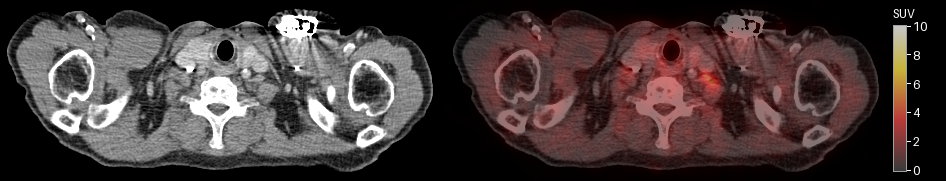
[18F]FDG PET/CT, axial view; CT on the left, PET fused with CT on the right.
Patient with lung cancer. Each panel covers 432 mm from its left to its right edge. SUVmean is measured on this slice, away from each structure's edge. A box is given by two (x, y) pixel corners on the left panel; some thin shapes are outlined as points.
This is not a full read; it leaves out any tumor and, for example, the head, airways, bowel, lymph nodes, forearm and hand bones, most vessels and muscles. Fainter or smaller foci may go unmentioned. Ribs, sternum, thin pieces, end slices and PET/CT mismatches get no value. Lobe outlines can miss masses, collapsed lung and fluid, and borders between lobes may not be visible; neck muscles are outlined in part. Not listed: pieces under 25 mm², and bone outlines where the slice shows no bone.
Level of the lower cervical spine.
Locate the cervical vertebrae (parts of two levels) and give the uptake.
At (204, 77)-(232, 85) and outline (202, 83) (211, 86) (233, 84) (237, 101) (258, 103) (247, 106) (243, 114) (234, 114) (223, 124) (221, 148) (210, 145) (213, 126) (208, 118) (197, 114) (189, 103) (180, 100) (182, 97) (201, 100); SUVmean 1.8.
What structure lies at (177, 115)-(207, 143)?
Right deep back muscles (part), SUVmean 1.1.
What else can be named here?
Right humerus: (49, 49)-(95, 105); SUVmean 0.8
Left scapula: (357, 123)-(384, 147) and (327, 86)-(334, 102); SUVmean 0.6
Left humerus: (348, 59)-(393, 117); SUVmean 0.5
Right thyroid lobe: (190, 38)-(210, 67); SUVmean 2.1
Left clavicle: (307, 96)-(337, 130); SUVmean 1.1
Right scapula: (52, 105)-(80, 133); SUVmean 1.1
Right clavicle: (88, 91)-(128, 127); SUVmean 1.4
Left deep back muscles (part): (225, 118)-(253, 148); SUVmean 1.2
Left thyroid lobe: (242, 45)-(256, 66)
Focal uptake at the level of the lower neck, far left of the midline, at (253, 70)-(272, 91): peak SUV 4.5 in this picture. A focus of increased uptake lies at the level of the lower neck, near the midline, in front of the spine, at (213, 59)-(217, 67); peak SUV 3.2 in this picture.